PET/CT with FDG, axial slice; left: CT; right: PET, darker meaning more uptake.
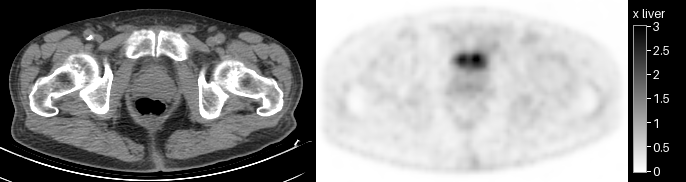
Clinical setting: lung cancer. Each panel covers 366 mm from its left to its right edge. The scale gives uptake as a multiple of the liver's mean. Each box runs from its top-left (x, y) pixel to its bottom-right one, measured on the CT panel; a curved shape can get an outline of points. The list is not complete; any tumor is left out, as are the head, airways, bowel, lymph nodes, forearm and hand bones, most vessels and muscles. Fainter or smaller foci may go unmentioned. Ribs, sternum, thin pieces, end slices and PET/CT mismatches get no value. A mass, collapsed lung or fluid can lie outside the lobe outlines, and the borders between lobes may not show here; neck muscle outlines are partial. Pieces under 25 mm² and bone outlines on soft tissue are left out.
The slice passes through the pelvis.
Structures:
Left femoral artery: (214, 33) to (224, 42)
Right femoral artery: (84, 30) to (92, 39)
Left femoral vein: (206, 37) to (214, 45)
Right femoral vein: (94, 34) to (102, 41)
Left gluteus maximus: (168, 115) to (268, 158); mean uptake 0.3 times the liver's
Right gluteus maximus: (30, 118) to (139, 160); mean uptake 0.3 times the liver's
Left iliopsoas: (226, 40) to (256, 67); mean uptake 0.4 times the liver's
Right iliopsoas: (58, 37) to (83, 52); mean uptake 0.3 times the liver's
Left acetabulum and ischium: (198, 71) to (227, 118); mean uptake 0.6 times the liver's
Left pubic bone: (157, 31) to (187, 60); mean uptake 0.8 times the liver's
Right acetabulum and ischium: (80, 64) to (112, 114); mean uptake 0.5 times the liver's
Right pubic bone: (126, 30) to (154, 58); mean uptake 0.6 times the liver's
Left femur: (214, 60) to (282, 115); mean uptake 0.4 times the liver's
Right femur: (29, 53) to (98, 116); mean uptake 0.3 times the liver's
There is increased uptake at (141, 54) to (167, 66) (peak above 3 times the liver's mean, the top of the scale).